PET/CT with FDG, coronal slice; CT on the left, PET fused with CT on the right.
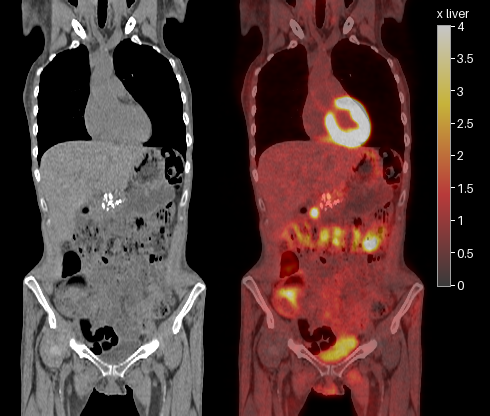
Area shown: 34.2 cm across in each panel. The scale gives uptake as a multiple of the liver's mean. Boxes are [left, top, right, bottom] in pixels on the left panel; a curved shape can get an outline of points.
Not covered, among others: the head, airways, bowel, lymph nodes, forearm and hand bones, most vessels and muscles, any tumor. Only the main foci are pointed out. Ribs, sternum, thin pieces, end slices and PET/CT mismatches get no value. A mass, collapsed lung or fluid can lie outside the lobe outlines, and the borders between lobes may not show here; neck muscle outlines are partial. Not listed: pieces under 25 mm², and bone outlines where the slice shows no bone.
The plane lies in the front part of the trunk.
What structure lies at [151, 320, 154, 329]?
Left external iliac artery.
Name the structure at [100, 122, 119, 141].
Right ventricle, mean uptake 1.9 times the liver's.
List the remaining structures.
Gallbladder: [74, 214, 85, 229]; mean uptake 1.1 times the liver's
Right upper lobe: [38, 47, 89, 108]; mean uptake 0.3 times the liver's
Right iliopsoas: [50, 307, 71, 338] and [45, 354, 61, 368]; mean uptake 0.7 times the liver's
Left upper lobe: [113, 41, 181, 132]; mean uptake 0.3 times the liver's
Right thyroid lobe: [92, 0, 97, 5]
Stomach: [116, 148, 171, 218]; mean uptake 0.9 times the liver's
Aorta: [91, 56, 116, 110]; mean uptake 0.8 times the liver's
Right ribs: [70, 41, 78, 48] and [49, 54, 55, 61] and [37, 69, 42, 74] and [34, 86, 38, 96] and [34, 107, 37, 115] and [34, 126, 37, 136] and [32, 146, 37, 156] and [35, 171, 39, 181] and [41, 199, 47, 209]
Left ventricle: [110, 105, 147, 138]; mean uptake 3.3 times the liver's
Left ilium: outline 196,283 201,283 203,288 195,296 186,314 181,317 178,331 173,333 172,326 175,319 187,303; mean uptake 0.7 times the liver's
Left lower lobe: [144, 118, 186, 155]; mean uptake 0.3 times the liver's
Pulmonary artery: [109, 77, 123, 96]; mean uptake 0.8 times the liver's
Left gluteus minimus: [192, 302, 198, 310]
Right gluteus minimus: [30, 292, 39, 321]
Left ribs: [131, 36, 140, 44] and [152, 47, 158, 51] and [169, 60, 173, 66] and [176, 75, 179, 83] and [180, 94, 184, 102] and [182, 114, 187, 125] and [185, 135, 190, 145] and [185, 163, 188, 171] and [180, 191, 186, 205]
Right atrium: [84, 97, 109, 136]; mean uptake 0.8 times the liver's
Left pubic bone: outline 152,339 157,341 157,346 153,351 146,357 140,357 129,364 123,371 122,376 114,376 112,374 113,365 122,362 142,345 151,343; mean uptake 0.8 times the liver's
Liver: [40, 141, 147, 241]; mean uptake on this slice 1.0 times the whole liver's mean
Left external iliac or femoral vein: [146, 326, 151, 338]
Myocardium: outline 127,101 141,105 151,120 151,134 145,141 123,140 119,138 112,128 110,116 123,134 130,139 143,139 146,136 148,132 146,118 134,106 123,106 122,103; above 4 times the liver's mean, the top of the scale
Right pubic bone: outline 71,339 77,345 87,347 97,358 108,364 110,374 103,376 102,371 96,364 87,357 80,357 76,350 72,348; mean uptake 0.8 times the liver's
Right external iliac artery: [71, 319, 76, 325]
Right clavicle: [72, 19, 84, 38]; mean uptake 0.4 times the liver's
Left thyroid lobe: [107, 0, 111, 6]
Left iliopsoas: outline 185,296 187,296 186,303 181,307 170,328 173,340 181,352 178,363 170,368 166,364 164,350 156,330 157,326 167,319 182,303; mean uptake 0.6 times the liver's
Urinary bladder: [101, 341, 137, 363]; peak uptake 3.2 times the liver's mean
Right middle lobe: [37, 97, 86, 138]; mean uptake 0.3 times the liver's
Right ilium: outline 29,275 33,275 40,293 54,317 54,327 50,327 48,311 38,301 34,290 29,288 25,282 26,277; mean uptake 0.6 times the liver's
Left clavicle: [125, 17, 134, 33]
Right external iliac or femoral vein: [74, 326, 78, 334]
Right lower lobe: outline 66,129 85,131 89,138 86,140 85,138 74,138 73,140 56,141 45,148 38,160 38,139 45,139 49,135; mean uptake 0.3 times the liver's
There is increased uptake outside the named organs at [134, 229, 165, 252], [59, 289, 78, 306], [113, 227, 125, 246] and [99, 229, 111, 244] (brightest of these: peak above 4 times the liver's mean, the top of the scale). Uptake is also increased at [76, 225, 91, 244] and [91, 208, 100, 218] (brightest of these: peak above 4 times the liver's mean, the top of the scale).